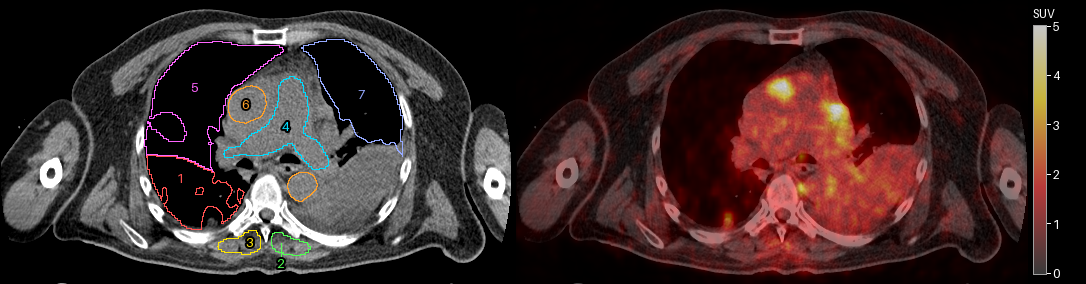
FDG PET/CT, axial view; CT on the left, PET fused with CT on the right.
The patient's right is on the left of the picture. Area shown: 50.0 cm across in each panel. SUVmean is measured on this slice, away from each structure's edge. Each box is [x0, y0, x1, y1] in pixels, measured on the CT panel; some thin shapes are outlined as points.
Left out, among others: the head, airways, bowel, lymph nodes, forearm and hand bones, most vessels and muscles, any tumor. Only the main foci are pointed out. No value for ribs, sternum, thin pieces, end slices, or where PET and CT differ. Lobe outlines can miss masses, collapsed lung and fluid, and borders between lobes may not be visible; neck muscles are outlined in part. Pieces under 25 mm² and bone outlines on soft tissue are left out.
The slice passes through the chest.
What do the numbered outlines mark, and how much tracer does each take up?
1: right lower lobe, SUVmean about 0.5
2: left deep back muscles, SUVmean about 1.0
3: right deep back muscles, SUVmean about 1.2
4: pulmonary artery, SUVmean about 1.6
5: right upper lobe, SUVmean about 0.3
6: aorta, SUVmean about 1.5
7: left upper lobe, SUVmean about 0.3
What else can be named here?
Right middle lobe: [149, 113, 185, 140]
Left humerus: [484, 167, 504, 199]; SUVmean about 0.4
Right humerus: [40, 157, 62, 187]; SUVmean about 0.5
Right scapula: [124, 223, 146, 247]
Sternum: [253, 29, 287, 43]
Vertebrae (parts of two levels): outline 262,178 266,178 263,188 267,191 272,188 272,178 275,181 280,191 278,216 298,236 293,236 280,223 272,222 275,211 269,207 257,212 260,222 250,223 236,236 236,229 253,214 253,186 and [261, 226, 269, 240]
Right ribs: [137, 127, 143, 154] and [141, 176, 150, 195] and [226, 200, 251, 231] and [149, 204, 163, 221] and [175, 230, 211, 241]
Left ribs: [400, 96, 410, 128] and [400, 159, 410, 183] and [378, 199, 396, 221] and outline 284,205 307,229 326,236 353,236 354,240 344,245 328,245 308,237 283,217 281,211
A focus of increased uptake lies in the chest, left of the midline, next to the pulmonary artery, at [312, 101, 333, 146]; peak over SUV 5, where the scale ends. There is a focus of increased uptake in the chest, near the midline, next to the aorta and the pulmonary artery (peak over SUV 5, where the scale ends), at [256, 77, 274, 100]. There is a focus of increased uptake in the chest, left of the midline (peak SUV 3.1 in this picture), at [334, 167, 347, 181]. A focus of increased uptake lies in the right lung field, in or next to the right lower lobe, at [209, 214, 215, 221]; peak SUV 2.9 in this picture.